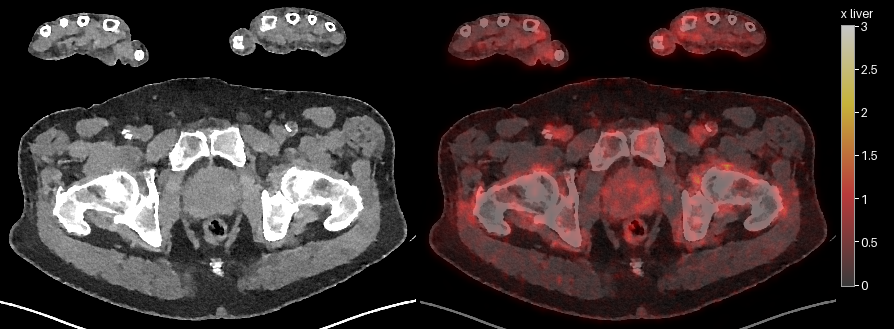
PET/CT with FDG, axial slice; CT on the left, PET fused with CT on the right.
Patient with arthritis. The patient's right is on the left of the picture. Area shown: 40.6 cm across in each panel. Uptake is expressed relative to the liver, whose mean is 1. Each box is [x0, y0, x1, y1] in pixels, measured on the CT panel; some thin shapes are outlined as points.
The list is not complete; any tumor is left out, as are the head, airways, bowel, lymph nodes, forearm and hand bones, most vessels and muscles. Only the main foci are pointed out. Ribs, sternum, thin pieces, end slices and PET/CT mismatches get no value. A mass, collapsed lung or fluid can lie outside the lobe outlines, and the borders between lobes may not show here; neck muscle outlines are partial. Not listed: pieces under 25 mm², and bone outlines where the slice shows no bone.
The slice passes through the pelvis.
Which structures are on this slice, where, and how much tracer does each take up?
[{"structure": "left femoral artery", "location": "[287, 122, 297, 133]"}, {"structure": "right femoral artery", "location": "[124, 128, 134, 138]"}, {"structure": "left femoral vein", "location": "[271, 126, 284, 141]"}, {"structure": "right femoral vein", "location": "[138, 126, 152, 141]"}, {"structure": "left gluteus maximus", "location": "[241, 217, 375, 288]", "uptake": "mean uptake 0.2 times the liver's"}, {"structure": "right gluteus maximus", "location": "outline 47,226 91,248 166,263 189,280 189,291 180,298 161,298 94,275 71,264 47,244 44,238", "uptake": "mean uptake 0.2 times the liver's"}, {"structure": "left iliopsoas", "location": "[299, 137, 335, 170]", "uptake": "mean uptake 0.2 times the liver's"}, {"structure": "right iliopsoas", "location": "[87, 142, 132, 167]", "uptake": "mean uptake 0.2 times the liver's"}, {"structure": "left ischium", "location": "[262, 190, 297, 241]", "uptake": "mean uptake 0.5 times the liver's"}, {"structure": "left pubic bone", "location": "[211, 127, 245, 167]", "uptake": "mean uptake 0.7 times the liver's"}, {"structure": "right acetabulum and ischium", "location": "[116, 171, 159, 247]", "uptake": "mean uptake 0.4 times the liver's"}, {"structure": "right pubic bone", "location": "[169, 131, 207, 170]", "uptake": "mean uptake 0.4 times the liver's"}, {"structure": "coccyx or lowest sacrum", "location": "[212, 262, 221, 270]"}, {"structure": "left femur", "location": "[282, 167, 364, 229]", "uptake": "mean uptake 0.3 times the liver's"}, {"structure": "right femur", "location": "[53, 170, 138, 233]", "uptake": "mean uptake 0.3 times the liver's"}]